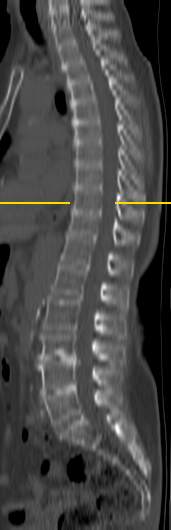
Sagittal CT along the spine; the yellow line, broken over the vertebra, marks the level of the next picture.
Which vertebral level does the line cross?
The line runs through the body of T10.
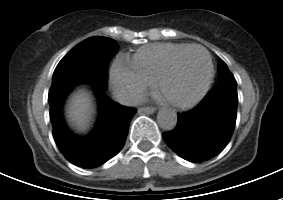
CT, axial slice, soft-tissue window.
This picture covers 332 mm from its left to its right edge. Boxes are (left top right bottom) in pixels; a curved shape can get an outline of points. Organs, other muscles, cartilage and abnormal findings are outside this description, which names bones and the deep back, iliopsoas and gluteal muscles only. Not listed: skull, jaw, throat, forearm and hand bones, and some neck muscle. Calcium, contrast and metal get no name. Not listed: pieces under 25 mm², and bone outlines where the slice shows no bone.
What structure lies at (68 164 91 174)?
Right 9th rib.
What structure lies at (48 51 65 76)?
Right 5th rib.
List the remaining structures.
Right 7th rib: (45 111 48 123)
Left 5th rib: (216 52 229 64)
Left 9th rib: (212 143 231 161)
Right 10th rib: (104 154 120 167)
Left 10th rib: (174 156 194 166)
Sternum: (137 33 142 42)
T10 vertebra: (121 116 164 163)
Left 8th rib: (236 113 239 127)
Left 7th rib: (238 92 242 103)
Right deep back muscles: (108 160 142 176)
Right 8th rib: (49 133 56 150)
Right 6th rib: (43 89 47 105)
Part of T9: (144 168 148 176)
Left 6th rib: (235 74 240 84)
Left deep back muscles: (149 159 183 176)